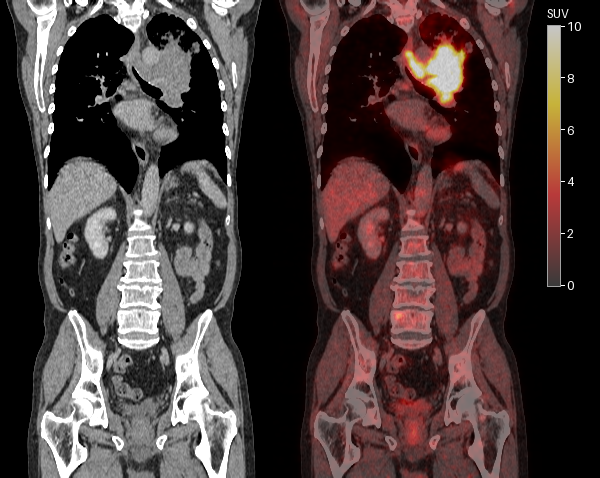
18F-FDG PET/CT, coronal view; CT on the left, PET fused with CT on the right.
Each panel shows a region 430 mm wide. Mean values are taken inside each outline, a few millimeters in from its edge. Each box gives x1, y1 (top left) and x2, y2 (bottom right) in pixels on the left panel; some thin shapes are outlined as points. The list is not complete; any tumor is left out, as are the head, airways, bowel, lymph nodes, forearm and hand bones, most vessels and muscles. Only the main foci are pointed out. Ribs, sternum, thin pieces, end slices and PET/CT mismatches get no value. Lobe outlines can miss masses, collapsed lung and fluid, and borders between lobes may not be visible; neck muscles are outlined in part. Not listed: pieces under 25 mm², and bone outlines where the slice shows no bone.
The plane lies in the middle of the trunk.
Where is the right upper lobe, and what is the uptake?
At x1=54 y1=15 x2=133 y2=95; SUVmean about 0.4, well below the liver.
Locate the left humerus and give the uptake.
At x1=211 y1=0 x2=238 y2=8; SUVmean about 0.4.
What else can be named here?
Left ribs: x1=158 y1=0 x2=170 y2=6 and x1=143 y1=9 x2=148 y2=18 and x1=186 y1=19 x2=195 y2=27 and x1=204 y1=39 x2=209 y2=48 and x1=212 y1=58 x2=217 y2=68 and x1=218 y1=81 x2=223 y2=89 and x1=220 y1=101 x2=225 y2=110 and x1=222 y1=124 x2=227 y2=134 and x1=225 y1=146 x2=229 y2=156 and x1=227 y1=174 x2=229 y2=185 and x1=226 y1=216 x2=229 y2=224
Left ilium and acetabulum: outline 206,309 210,309 211,314 196,349 196,368 207,395 180,402 178,408 181,411 184,409 189,417 185,423 178,421 175,425 172,425 171,414 177,385 176,358 179,354 184,354 190,350 197,333 197,321; SUVmean about 1.2
Left inferior pubic (ischiopubic) ramus: x1=157 y1=435 x2=166 y2=449
Right humerus: x1=27 y1=0 x2=55 y2=16; SUVmean about 0.4
Left gluteus medius: x1=204 y1=319 x2=236 y2=402; SUVmean about 1.1
Left gluteus minimus: outline 199,351 203,352 205,356 209,376 223,401 221,408 216,404 214,397 207,391 202,375 197,368 197,352; SUVmean about 1.2
Left lower lobe: x1=158 y1=99 x2=226 y2=181; SUVmean about 0.5, well below the liver
Right psoas: x1=96 y1=247 x2=122 y2=325; SUVmean about 1.1
Left adrenal gland: x1=166 y1=197 x2=174 y2=201
Right scapula: x1=34 y1=7 x2=56 y2=111 and x1=64 y1=0 x2=71 y2=6; SUVmean about 1.3
Myocardium: x1=158 y1=127 x2=176 y2=140; SUVmean about 2.7, above the liver
Left iliopsoas: x1=159 y1=246 x2=196 y2=351; SUVmean about 1.3
Stomach: x1=164 y1=176 x2=176 y2=186
Right lower lobe: x1=48 y1=86 x2=137 y2=190 and x1=116 y1=96 x2=119 y2=98; SUVmean about 0.4, well below the liver
Pancreas: x1=188 y1=199 x2=195 y2=203 and x1=197 y1=202 x2=201 y2=205
Right gluteus medius: x1=42 y1=317 x2=74 y2=411; SUVmean about 1.1
Right ribs: x1=92 y1=0 x2=102 y2=12 and x1=116 y1=17 x2=119 y2=21 and x1=68 y1=26 x2=74 y2=35 and x1=57 y1=47 x2=62 y2=55 and x1=52 y1=66 x2=56 y2=74 and x1=50 y1=84 x2=53 y2=93 and x1=48 y1=103 x2=53 y2=113 and x1=48 y1=124 x2=53 y2=132 and x1=45 y1=144 x2=48 y2=156 and x1=45 y1=174 x2=47 y2=186 and x1=46 y1=217 x2=49 y2=228
Right femur: x1=41 y1=397 x2=92 y2=477; SUVmean about 0.7
Portal and splenic vein: x1=192 y1=191 x2=196 y2=196
Right iliopsoas: x1=85 y1=321 x2=100 y2=346
Sacrum: x1=119 y1=337 x2=157 y2=348; SUVmean about 1.7
Left kidney: x1=183 y1=221 x2=194 y2=233
Left scapula: x1=212 y1=4 x2=226 y2=16 and x1=232 y1=64 x2=236 y2=85; SUVmean about 0.9
Spleen: outline 190,161 198,161 201,168 221,191 226,202 224,207 215,205 202,192 192,171 180,170 182,165; SUVmean about 0.9, below the liver
Left femur: x1=183 y1=394 x2=236 y2=477; SUVmean about 0.7
Liver: x1=49 y1=161 x2=116 y2=241; SUVmean about 2.2
Pulmonary artery: x1=155 y1=81 x2=158 y2=83
Right kidney: x1=84 y1=206 x2=115 y2=258
Right clavicle: x1=75 y1=0 x2=86 y2=6
Left upper lobe: outline 161,13 173,15 175,19 179,19 189,26 199,37 215,71 219,102 207,100 206,98 183,100 182,97 193,85 196,56 201,51 201,45 183,42 181,40 182,28 174,23 168,28 168,35 160,41 158,48 155,46 150,42 149,37 154,39 157,36 157,32 147,26 155,15 160,15 and x1=161 y1=103 x2=168 y2=108; SUVmean about 0.7 away from the focus, well below the liver
Vertebrae (parts of 7 levels): x1=104 y1=0 x2=144 y2=16 and x1=122 y1=17 x2=140 y2=31 and x1=128 y1=210 x2=149 y2=230 and x1=125 y1=236 x2=156 y2=256 and x1=120 y1=261 x2=161 y2=282 and x1=118 y1=285 x2=161 y2=308 and x1=118 y1=309 x2=159 y2=333; SUVmean about 2.1 outside the focus
Left atrium: x1=115 y1=101 x2=152 y2=128; SUVmean about 1.6, below the liver
Aorta: x1=141 y1=161 x2=158 y2=215 and x1=142 y1=47 x2=159 y2=65; SUVmean about 1.7, below the liver
Right adrenal gland: x1=113 y1=195 x2=115 y2=198
Right gluteus minimus: outline 77,354 80,360 79,378 65,404 58,410 52,411 52,407 61,398 70,383; SUVmean about 1.4
Right ilium and acetabulum: x1=68 y1=309 x2=107 y2=428; SUVmean about 1.3
Right inferior pubic (ischiopubic) ramus and ischium: x1=112 y1=437 x2=122 y2=449
Increased uptake in the chest, left of the midline, next to the left upper lobe and the aorta covers x1=130 y1=36 x2=194 y2=104 (peak over SUV 10, where the scale ends). There is a focus of increased uptake in the spine (peak SUV 5.1 in this picture), at x1=123 y1=313 x2=129 y2=318. Focal uptake at the edge of the left upper lobe, at x1=147 y1=24 x2=148 y2=27: peak SUV 2.9 in this picture.